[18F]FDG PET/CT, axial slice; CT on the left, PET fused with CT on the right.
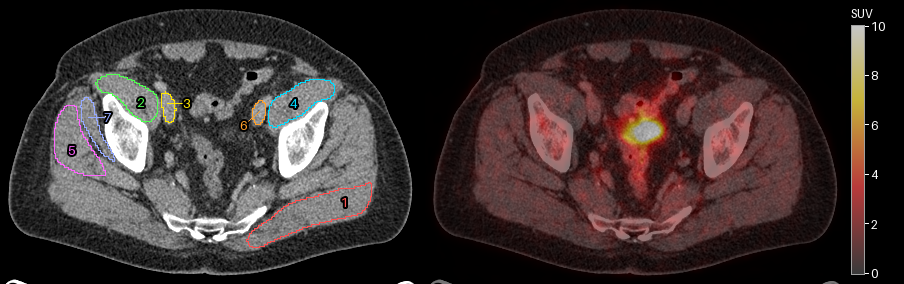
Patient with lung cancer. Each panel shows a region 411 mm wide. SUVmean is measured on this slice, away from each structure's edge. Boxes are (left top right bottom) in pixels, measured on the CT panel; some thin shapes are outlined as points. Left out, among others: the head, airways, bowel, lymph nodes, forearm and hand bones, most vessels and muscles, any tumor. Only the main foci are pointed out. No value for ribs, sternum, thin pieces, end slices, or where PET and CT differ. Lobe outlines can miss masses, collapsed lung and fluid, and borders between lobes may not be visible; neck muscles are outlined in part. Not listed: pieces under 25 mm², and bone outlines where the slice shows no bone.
Pelvic level.
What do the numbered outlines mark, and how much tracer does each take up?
1: left gluteus maximus, mean SUV 0.9
2: right iliopsoas muscle, mean SUV 0.9
3: right iliac vein, mean SUV 1.5
4: left iliopsoas muscle, mean SUV 1.0
5: right gluteus medius, mean SUV 1.0
6: left iliac vein
7: right gluteus minimus, mean SUV 1.0
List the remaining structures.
Bladder: (222 130 232 137)
Left iliac artery: (263 94 271 104)
Right iliac artery: (154 82 165 90)
Right gluteus maximus: (51 165 170 244); mean SUV 0.9
Left gluteus medius: (291 108 371 193); mean SUV 1.0
Left gluteus minimus: outline 335,105 342,105 347,110 341,138 333,152 316,169 309,170 328,138; mean SUV 1.1
Left iliac bone: (278 102 327 176); mean SUV 1.8
Right iliac bone: (103 94 147 172); mean SUV 1.9
Sacrum: (163 210 260 239); mean SUV 1.4
On PET there is increased uptake at (196 109 239 156), in or next to the bladder (peak above the display maximum of SUV 10).